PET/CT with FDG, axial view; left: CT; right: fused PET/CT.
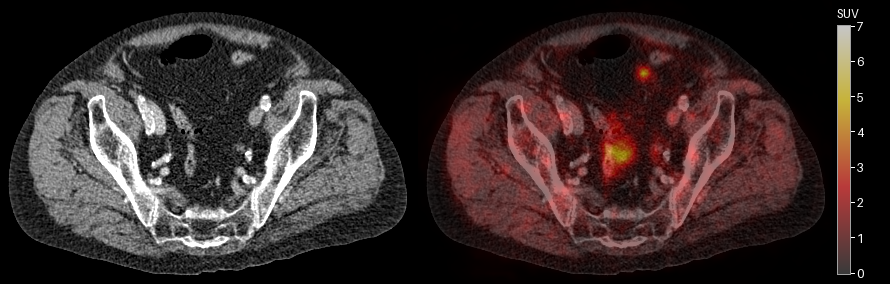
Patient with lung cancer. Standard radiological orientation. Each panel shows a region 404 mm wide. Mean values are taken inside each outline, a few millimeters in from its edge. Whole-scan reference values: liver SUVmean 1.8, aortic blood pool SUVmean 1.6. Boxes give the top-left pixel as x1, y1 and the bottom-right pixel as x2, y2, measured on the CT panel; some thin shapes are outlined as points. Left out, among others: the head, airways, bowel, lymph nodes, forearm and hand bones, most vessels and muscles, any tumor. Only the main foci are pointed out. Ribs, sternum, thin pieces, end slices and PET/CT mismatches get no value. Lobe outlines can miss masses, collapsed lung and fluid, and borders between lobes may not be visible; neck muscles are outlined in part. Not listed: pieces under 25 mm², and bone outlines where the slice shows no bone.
The slice passes through the pelvis.
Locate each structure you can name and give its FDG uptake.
Anatomy and uptake:
Left external iliac artery: x1=259 y1=95 x2=271 y2=109
Right external iliac artery: x1=135 y1=95 x2=154 y2=132
Left external iliac vein: x1=248 y1=106 x2=263 y2=125
Right iliac vein: x1=150 y1=104 x2=164 y2=134
Left deep back muscles: x1=225 y1=244 x2=237 y2=251
Right deep back muscles: x1=167 y1=241 x2=191 y2=251
Left gluteus maximus: outline 350,197 363,198 363,205 274,242 259,242 265,230 280,226 302,210 333,198; SUVmean 0.6
Right gluteus maximus: x1=44 y1=193 x2=152 y2=253; SUVmean 0.9
Left gluteus medius: x1=285 y1=115 x2=378 y2=208; SUVmean 0.9
Right gluteus medius: x1=30 y1=110 x2=114 y2=200; SUVmean 1.1
Left gluteus minimus: outline 330,103 338,104 341,109 337,146 331,156 298,176 298,167 315,154 321,143 325,109; SUVmean 0.9
Right gluteus minimus: outline 67,101 74,104 84,145 107,170 110,182 85,171 68,151 61,122 61,109; SUVmean 0.9
Left iliopsoas: outline 309,80 323,81 325,92 302,91 288,122 277,131 268,131 265,117 285,90 298,81; SUVmean 1.1
Right iliopsoas: x1=82 y1=84 x2=138 y2=136; SUVmean 1.1
Left hip bone: x1=255 y1=90 x2=317 y2=228; SUVmean 1.0
Right ilium: x1=88 y1=97 x2=152 y2=222; SUVmean 1.2
Sacrum: x1=152 y1=190 x2=254 y2=248; SUVmean 0.6
There is also increased uptake at x1=192 y1=147 x2=211 y2=160 (peak SUV 5.0 in this picture).